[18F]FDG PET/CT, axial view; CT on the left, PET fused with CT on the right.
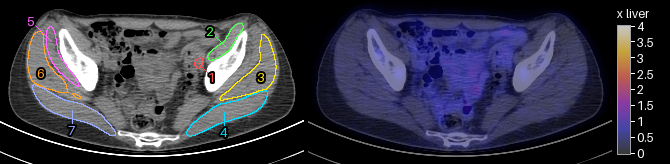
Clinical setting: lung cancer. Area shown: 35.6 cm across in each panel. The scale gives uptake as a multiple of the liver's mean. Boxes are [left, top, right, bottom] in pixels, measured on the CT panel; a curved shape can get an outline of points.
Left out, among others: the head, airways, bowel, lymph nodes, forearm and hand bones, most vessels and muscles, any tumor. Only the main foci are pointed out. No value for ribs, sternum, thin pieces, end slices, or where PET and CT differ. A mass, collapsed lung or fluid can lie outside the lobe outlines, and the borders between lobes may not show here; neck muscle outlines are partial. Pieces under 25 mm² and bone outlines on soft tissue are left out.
Pelvic level.
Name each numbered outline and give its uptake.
1: left external iliac vein
2: left iliopsoas, mean uptake 0.3 times the liver's
3: left gluteus medius, mean uptake 0.3 times the liver's
4: left gluteus maximus, mean uptake 0.3 times the liver's
5: right gluteus minimus, mean uptake 0.3 times the liver's
6: right gluteus medius, mean uptake 0.3 times the liver's
7: right gluteus maximus, mean uptake 0.3 times the liver's
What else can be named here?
Left external iliac artery: [200, 48, 206, 57]
Right external iliac artery: [100, 47, 108, 58]
Right external iliac vein: [104, 59, 111, 68]
Left gluteus minimus: outline 255,32 260,33 260,39 254,64 241,77 227,85 228,78 243,62 247,54 248,39; mean uptake 0.3 times the liver's
Right iliopsoas: outline 63,21 70,22 99,47 101,53 98,61 88,58 77,47 62,26; mean uptake 0.3 times the liver's
Left ilium: [205, 31, 247, 91]; mean uptake 0.4 times the liver's
Right ilium: [59, 29, 97, 90]; mean uptake 0.5 times the liver's
Sacrum: [118, 131, 178, 145]; mean uptake 0.3 times the liver's